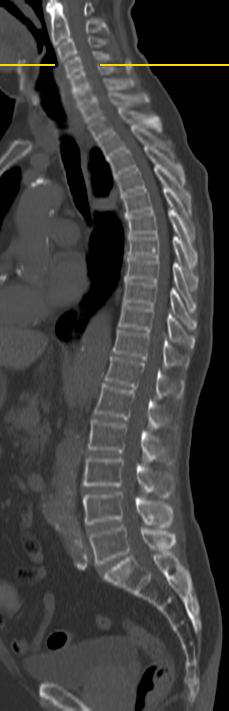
Sagittal CT along the spine; the yellow line, broken over the vertebra, marks the level of the next picture.
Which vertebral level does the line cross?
The line crosses the C4 vertebral body.
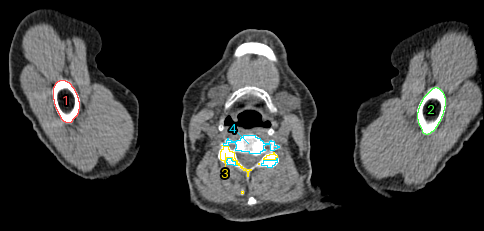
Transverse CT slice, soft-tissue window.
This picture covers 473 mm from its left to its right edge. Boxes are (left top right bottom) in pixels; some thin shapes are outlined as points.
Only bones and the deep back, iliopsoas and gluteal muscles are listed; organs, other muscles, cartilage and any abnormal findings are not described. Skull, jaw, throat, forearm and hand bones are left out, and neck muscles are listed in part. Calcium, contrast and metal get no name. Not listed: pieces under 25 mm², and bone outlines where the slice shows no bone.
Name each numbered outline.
1: right humerus
2: left humerus
3: C5 vertebra
4: C4 vertebra
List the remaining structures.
Left deep back muscles (part): (260 181 266 190)